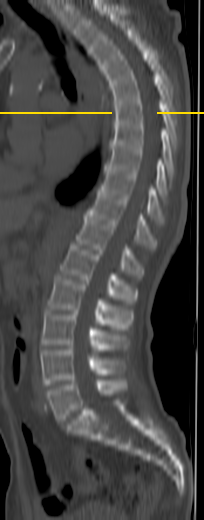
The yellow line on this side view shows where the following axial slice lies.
The line runs through the body of T7.
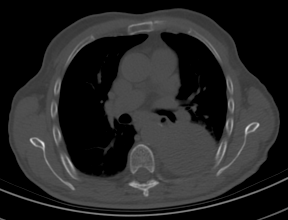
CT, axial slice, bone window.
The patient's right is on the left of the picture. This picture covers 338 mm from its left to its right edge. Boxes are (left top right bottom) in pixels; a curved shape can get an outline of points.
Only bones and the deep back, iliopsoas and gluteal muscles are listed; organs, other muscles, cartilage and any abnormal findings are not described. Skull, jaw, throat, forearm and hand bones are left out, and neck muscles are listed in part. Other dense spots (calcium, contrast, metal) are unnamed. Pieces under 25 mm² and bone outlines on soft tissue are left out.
| Structure | Location |
|---|---|
| part of T6 | (143 189 147 195) |
| T7 vertebra | (130 144 153 172) and (129 180 158 189) |
| left 3rd rib | (194 34 220 61) |
| left 4th rib | (227 78 232 93) |
| left 5th rib | (228 100 233 113) |
| left 6th rib | (226 120 232 135) |
| left 7th rib | (214 142 226 168) |
| right 3rd rib | (65 37 92 66) |
| right 4th rib | (54 80 59 95) |
| right 5th rib | (51 103 56 118) |
| right 6th rib | (53 128 60 145) |
| right 7th rib | (61 156 78 179) |
| sternum | (128 21 153 33) |
| left scapula | outline 253,122 258,123 258,126 255,130 247,134 245,143 239,154 225,169 216,175 220,168 227,165 236,156 244,141 245,128 |
| right scapula | outline 32,137 37,137 43,141 45,156 50,166 63,180 70,183 74,189 54,174 44,158 43,151 31,143 30,138 |
| left deep back muscles | (151 186 176 197) |
| right deep back muscles | (111 187 140 198) |